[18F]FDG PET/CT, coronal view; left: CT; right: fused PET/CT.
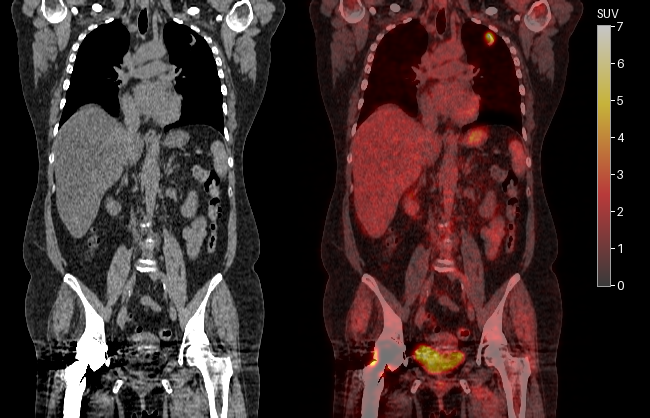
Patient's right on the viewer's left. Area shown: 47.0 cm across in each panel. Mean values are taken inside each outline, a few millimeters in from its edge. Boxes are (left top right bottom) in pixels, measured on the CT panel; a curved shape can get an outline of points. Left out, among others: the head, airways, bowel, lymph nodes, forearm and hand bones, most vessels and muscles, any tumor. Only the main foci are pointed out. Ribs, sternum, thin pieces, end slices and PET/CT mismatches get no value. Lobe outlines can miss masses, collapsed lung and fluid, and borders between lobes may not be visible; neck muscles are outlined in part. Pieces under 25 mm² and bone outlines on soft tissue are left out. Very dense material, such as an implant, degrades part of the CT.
The plane lies in the middle of the trunk.
| Structure | Location | Uptake |
|---|---|---|
| left adrenal gland | (163 165 175 175) | - |
| urinary bladder | (121 341 156 359) and (129 367 141 372) and (158 354 165 361) | peak SUV 5.9 in this picture |
| left kidney | (179 191 197 216) | - |
| right kidney | (106 197 120 215) | - |
| liver | (54 105 126 237) and (134 135 143 158) | SUVmean about 1.9 |
| left lower lobe | (165 84 223 134) | SUVmean about 0.4 |
| right lower lobe | (59 81 117 126) | SUVmean about 0.6 |
| right middle lobe | (71 71 119 93) | SUVmean about 0.7 |
| left upper lobe | (163 22 219 96) | SUVmean about 0.6 |
| right upper lobe | (73 21 128 72) | SUVmean about 0.6 |
| spleen | (210 141 227 175) | SUVmean about 1.9 |
| stomach | (163 131 188 147) | SUVmean about 2.6 |
| myocardium | (156 94 180 125) | SUVmean about 1.9 |
| left atrium | (134 81 167 117) | SUVmean about 1.6 |
| right atrium | (120 94 138 117) | SUVmean about 1.2 |
| left ventricle | (160 101 170 117) | - |
| aorta | (144 146 159 216) and (135 43 164 63) | SUVmean about 1.6 |
| left iliac artery | (160 272 167 290) | - |
| left iliac vein | (169 304 176 320) and (149 270 159 280) | - |
| right iliac vein | outline 132,270 134,270 134,273 133,278 131,279 131,286 126,292 124,299 121,301 123,287 127,279 131,275 | - |
| inferior vena cava | (123 112 139 164) and (132 229 137 237) and (132 217 134 222) | SUVmean about 1.5 |
| portal and splenic vein | (196 148 201 153) | - |
| pulmonary artery | (128 62 167 78) | SUVmean about 1.5 |
| left gluteus medius | (210 281 236 350) | SUVmean about 1.4 |
| right gluteus medius | (51 283 72 338) | SUVmean about 1.6 |
| left gluteus minimus | outline 208,307 212,333 220,347 220,351 214,350 206,333 204,315 | SUVmean about 0.9 |
| right gluteus minimus | (71 300 84 338) | SUVmean about 1.0 |
| left iliopsoas | (165 231 206 323) | SUVmean about 1.0 |
| right iliopsoas | outline 120,246 129,247 131,251 129,267 122,290 113,302 108,316 102,318 90,305 81,285 82,283 86,285 102,302 105,302 107,299 107,277 | SUVmean about 0.8 |
| left ilium and acetabulum | outline 216,274 220,274 221,278 213,290 209,292 203,309 202,329 208,344 206,346 193,346 186,353 184,351 183,361 179,365 177,360 179,359 182,339 184,338 185,326 205,297 210,281 | SUVmean about 1.5 |
| left inferior pubic (ischiopubic) ramus | (161 379 171 393) | - |
| right hip bone | outline 65,274 75,277 84,297 103,322 103,340 105,341 108,358 107,366 98,366 97,360 93,355 76,350 76,345 85,331 85,307 77,292 65,282 63,278 | SUVmean about 1.0 |
| right inferior pubic (ischiopubic) ramus | (113 381 120 393) | - |
| left clavicle | (188 7 198 14) | - |
| right clavicle | (93 4 100 10) | - |
| left femur | (186 345 231 417) | SUVmean about 1.2 |
| right femur | (63 337 105 417) | SUVmean about 0.5 away from the focus |
| left humerus | (226 0 252 31) | SUVmean about 1.3 |
| right humerus | (41 0 66 21) | SUVmean about 1.0 |
| right scapula | (72 7 76 12) | - |
| vertebrae (parts of two levels) | (141 259 151 263) and (137 268 150 271) | - |
| right ribs | (106 19 112 21) and (88 24 96 29) and (78 36 84 38) and (73 43 77 50) and (70 54 75 61) and (67 66 72 72) and (63 81 68 89) and (60 99 64 110) and (54 124 58 136) and (49 154 53 162) | - |
| left ribs | (174 19 181 23) and (191 26 198 31) and (204 37 211 42) and (212 47 217 53) and (215 58 220 65) and (218 69 223 78) and (221 84 225 95) and (223 103 225 113) and (224 127 227 140) and (228 157 231 166) and (228 187 231 196) | - |
Increased uptake in or close to the urinary bladder lies at (118 347 162 370); peak SUV 5.9 in this picture.
A focus of increased uptake lies in the left lung field, in or next to the left upper lobe, at (186 32 196 44); peak SUV 6.7 in this picture. Focal uptake in the right femur, at (72 358 78 365): peak SUV 5.2 in this picture.